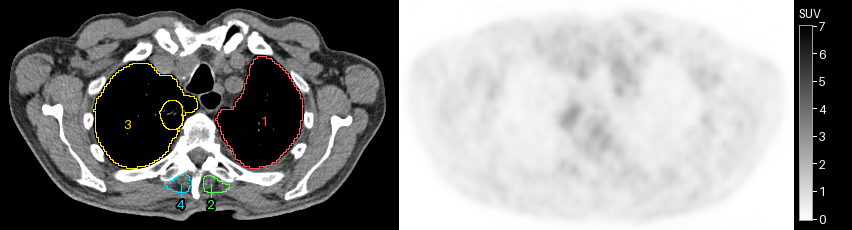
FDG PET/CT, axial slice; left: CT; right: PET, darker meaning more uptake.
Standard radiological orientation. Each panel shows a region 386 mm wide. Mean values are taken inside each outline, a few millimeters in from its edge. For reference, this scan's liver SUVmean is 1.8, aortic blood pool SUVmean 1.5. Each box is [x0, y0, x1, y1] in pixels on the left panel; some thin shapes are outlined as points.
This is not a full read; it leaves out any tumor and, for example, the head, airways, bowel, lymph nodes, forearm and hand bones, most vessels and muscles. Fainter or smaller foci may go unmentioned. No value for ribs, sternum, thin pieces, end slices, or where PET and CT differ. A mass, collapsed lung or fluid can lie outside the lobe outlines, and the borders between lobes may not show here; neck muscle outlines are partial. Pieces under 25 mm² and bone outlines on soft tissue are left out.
Chest.
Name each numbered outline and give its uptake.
1: left upper lobe, SUVmean 0.5, well below the liver
2: left deep back muscles, SUVmean 0.9
3: right upper lobe, SUVmean 0.5, well below the liver
4: right deep back muscles, SUVmean 0.7
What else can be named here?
Left clavicle: [221, 32, 242, 52]
Right clavicle: [155, 27, 179, 53]; SUVmean 1.1
Left scapula: outline 335,115 340,118 349,116 351,121 335,132 329,153 307,180 306,192 286,198 286,193 324,155 332,133 331,118; SUVmean 0.9
Right scapula: outline 47,103 61,105 61,124 66,140 89,170 103,181 104,190 79,181 79,164 60,136 58,120 43,112 43,105; SUVmean 0.9
Sternum: [172, 22, 232, 54]
Vertebrae (parts of three levels): [186, 113, 212, 125] and [180, 124, 214, 150] and outline 184,154 192,166 190,168 185,166 183,171 173,178 163,180 161,176 168,168 182,165 179,160 and [203, 156, 232, 181] and [192, 175, 200, 197]; SUVmean 1.7
Right ribs: [124, 44, 151, 62] and [89, 78, 105, 94] and [84, 113, 92, 128] and [92, 144, 103, 160] and outline 174,149 172,162 158,175 132,180 116,177 120,170 148,167 165,158
Left ribs: [249, 32, 271, 54] and [292, 72, 308, 91] and [304, 112, 311, 128] and [292, 144, 305, 157] and outline 219,152 249,172 276,172 282,175 269,185 238,179 219,161
Focal uptake in the right lung field, in or next to the right upper lobe, at [167, 110, 177, 120]: peak SUV 2.7 in this picture.